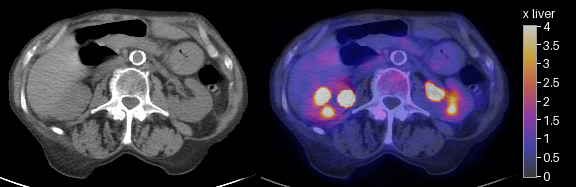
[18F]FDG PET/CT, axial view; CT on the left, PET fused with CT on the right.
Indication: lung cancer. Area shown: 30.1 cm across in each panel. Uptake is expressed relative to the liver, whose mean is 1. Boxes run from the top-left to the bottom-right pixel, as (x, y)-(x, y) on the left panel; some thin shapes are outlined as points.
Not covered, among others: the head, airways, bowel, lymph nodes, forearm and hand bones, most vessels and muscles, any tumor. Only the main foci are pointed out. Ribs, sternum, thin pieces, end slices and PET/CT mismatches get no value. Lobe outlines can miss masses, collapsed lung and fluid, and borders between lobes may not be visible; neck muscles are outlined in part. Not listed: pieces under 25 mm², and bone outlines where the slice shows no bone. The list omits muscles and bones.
Abdominal level.
Left kidney, (169, 78)-(212, 120), mean uptake 2.0 times the liver's. Right kidney, (55, 84)-(91, 119), over 4 x liver, where the scale ends. Liver (27, 35)-(83, 116) and (154, 24)-(186, 38): mean uptake on this slice 1.1 times the whole liver's mean. Stomach, (168, 43)-(203, 72), mean uptake 0.9 times the liver's. Aorta: (129, 51)-(145, 64).
On PET there is increased uptake at (163, 81)-(197, 115), in or next to the left kidney (peak over 4 x liver, where the scale ends). On PET there is increased uptake at (52, 87)-(74, 118) and (76, 88)-(94, 108), in or next to the right kidney (brightest of these: peak over 4 x liver, where the scale ends).